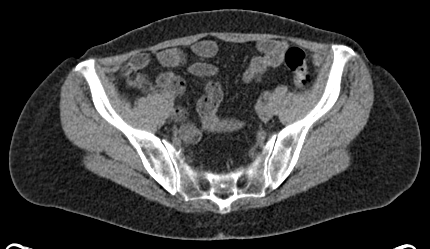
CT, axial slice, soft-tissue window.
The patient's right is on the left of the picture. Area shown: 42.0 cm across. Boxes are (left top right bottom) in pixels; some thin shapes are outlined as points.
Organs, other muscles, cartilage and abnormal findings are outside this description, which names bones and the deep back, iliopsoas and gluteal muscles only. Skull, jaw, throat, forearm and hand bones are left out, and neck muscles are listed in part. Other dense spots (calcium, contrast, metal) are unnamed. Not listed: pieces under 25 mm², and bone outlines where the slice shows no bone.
Pelvic level.
Left iliac bone: outline 333,45 348,46 354,52 343,63 337,96 328,110 311,123 294,165 273,188 269,184 269,159 276,137 286,126 305,117 323,98 333,75. Right iliac bone at outline 90,59 94,60 95,75 104,95 118,115 135,128 157,137 165,146 175,172 174,190 167,190 150,175 129,137 99,113 89,82 76,70 79,63. Sacrum: outline 272,139 274,142 266,160 268,185 263,189 263,195 233,199 228,212 222,213 212,199 186,199 176,188 176,169 166,145 178,151 181,161 195,172 198,190 206,192 210,190 209,179 204,175 206,172 228,176 241,171 235,187 245,189 250,182 246,171. The left paraspinal muscles are at (238 200 249 207). Right paraspinal muscles at (192 199 217 210). Left gluteus maximus: outline 338,149 345,149 349,154 348,164 342,170 292,195 276,198 282,186 301,169 320,162. Right gluteus maximus: outline 85,154 94,154 132,169 168,191 183,207 162,204 128,185 99,175 82,164 81,157. Left gluteus medius: outline 358,72 365,74 371,89 371,101 362,127 342,142 301,161 301,152 313,132 346,104. Right gluteus medius at outline 64,96 68,96 87,119 129,146 137,154 140,167 104,151 81,147 65,135 59,111. Left gluteus minimus: outline 347,74 351,76 351,82 342,107 325,121 318,122 319,117 332,107. The right gluteus minimus is at outline 78,79 83,80 89,101 118,133 102,127 82,113 76,99. Left iliopsoas muscle: (266 58 334 124). Right iliopsoas muscle at (104 83 172 130).